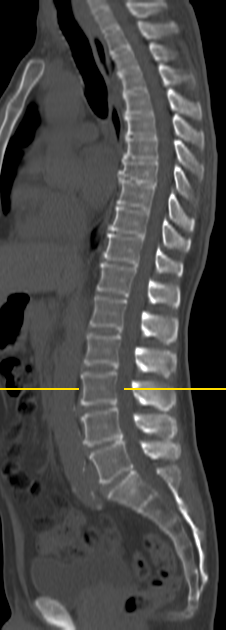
The yellow line on this side view shows where the following axial slice lies.
The line runs through the body of L3.
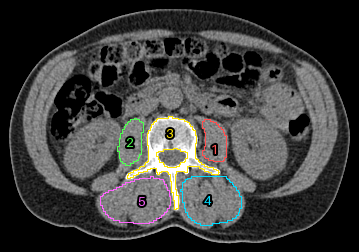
Axial CT, soft-tissue window.
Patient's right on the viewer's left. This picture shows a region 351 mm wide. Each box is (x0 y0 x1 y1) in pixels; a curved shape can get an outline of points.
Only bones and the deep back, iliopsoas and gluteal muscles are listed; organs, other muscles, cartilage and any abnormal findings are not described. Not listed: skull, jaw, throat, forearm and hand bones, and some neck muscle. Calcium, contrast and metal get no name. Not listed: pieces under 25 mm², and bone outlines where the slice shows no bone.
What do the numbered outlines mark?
1: left psoas
2: right psoas
3: L3 vertebra
4: left deep back muscles
5: right deep back muscles